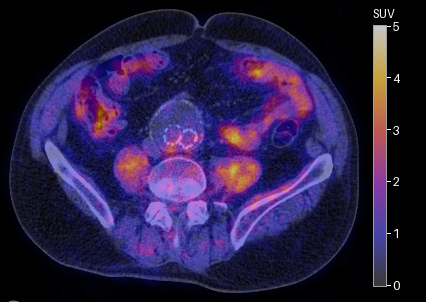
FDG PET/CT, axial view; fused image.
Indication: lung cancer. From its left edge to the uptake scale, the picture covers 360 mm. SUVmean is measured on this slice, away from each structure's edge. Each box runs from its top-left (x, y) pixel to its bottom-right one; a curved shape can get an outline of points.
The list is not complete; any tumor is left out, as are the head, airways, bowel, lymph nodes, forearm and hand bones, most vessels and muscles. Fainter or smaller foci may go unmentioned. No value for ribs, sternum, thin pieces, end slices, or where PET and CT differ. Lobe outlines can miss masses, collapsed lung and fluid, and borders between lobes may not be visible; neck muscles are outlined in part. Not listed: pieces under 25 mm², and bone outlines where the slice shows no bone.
Pelvic level.
Structures:
- Aorta: (156, 102) to (201, 150); mean SUV 1.2
- IVC: (142, 139) to (161, 158); mean SUV 1.2
- Left paraspinal muscles: (184, 226) to (227, 268); mean SUV 1.1
- Right paraspinal muscles: (114, 219) to (170, 262); mean SUV 1.3
- Left gluteus medius: (250, 185) to (323, 239); mean SUV 1.0
- Right gluteus medius: outline (60, 182) (69, 185) (81, 197) (92, 214) (90, 216) (80, 213) (67, 201) (60, 190); mean SUV 0.6
- Left iliopsoas muscle: (211, 157) to (258, 190); mean SUV 3.0
- Right psoas muscle: (116, 148) to (147, 191); mean SUV 2.6
- Left iliac bone: outline (326, 153) (333, 159) (330, 175) (264, 213) (242, 246) (235, 249) (231, 231) (238, 214) (249, 205) (296, 184) (315, 159); mean SUV 1.2
- Right iliac bone: outline (46, 139) (55, 144) (71, 169) (107, 204) (113, 219) (110, 229) (103, 227) (79, 193) (49, 163); mean SUV 1.0
- Vertebrae (parts of two levels): (148, 158) to (205, 201) and (188, 201) to (208, 219) and (145, 202) to (164, 221) and (214, 202) to (227, 209) and (151, 210) to (170, 229) and (188, 211) to (202, 227); mean SUV 1.7